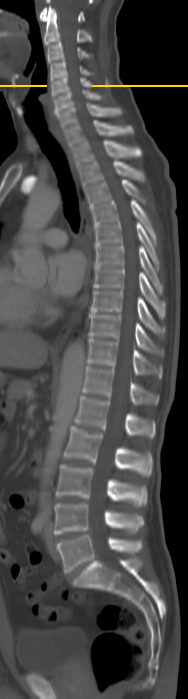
The yellow line on this side view shows where the following axial slice lies.
The line runs through the body of C5.
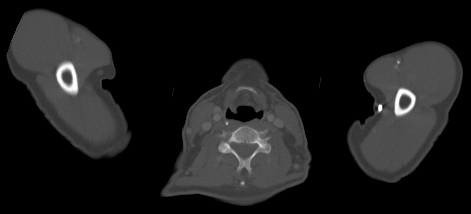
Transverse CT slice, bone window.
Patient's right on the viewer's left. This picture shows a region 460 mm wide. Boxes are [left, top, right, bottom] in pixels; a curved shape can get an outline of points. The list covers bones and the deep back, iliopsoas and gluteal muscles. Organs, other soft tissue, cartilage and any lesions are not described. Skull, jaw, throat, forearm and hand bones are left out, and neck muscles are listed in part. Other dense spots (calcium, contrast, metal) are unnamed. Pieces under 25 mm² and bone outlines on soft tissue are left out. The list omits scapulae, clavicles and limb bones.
The C5 vertebra is at outline 245,125 257,131 267,130 261,138 268,137 267,143 270,144 270,152 257,152 251,157 250,172 245,167 237,170 238,159 233,153 218,150 218,147 230,147 242,159 250,157 257,149 257,143 229,141 232,131. Part of C6: [220, 142, 228, 147].